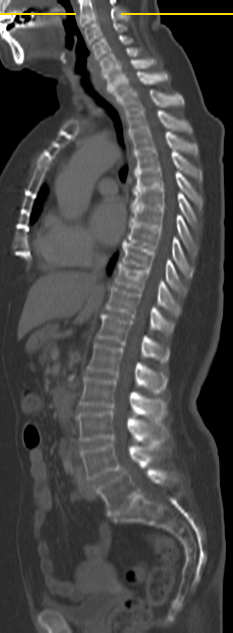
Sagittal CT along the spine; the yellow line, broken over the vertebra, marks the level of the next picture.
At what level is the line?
Level: C2.
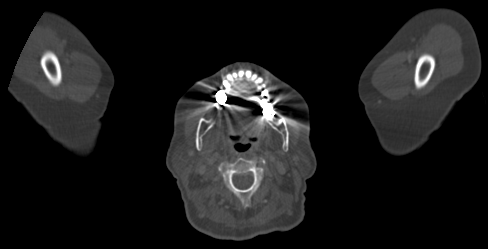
CT, axial slice, bone window.
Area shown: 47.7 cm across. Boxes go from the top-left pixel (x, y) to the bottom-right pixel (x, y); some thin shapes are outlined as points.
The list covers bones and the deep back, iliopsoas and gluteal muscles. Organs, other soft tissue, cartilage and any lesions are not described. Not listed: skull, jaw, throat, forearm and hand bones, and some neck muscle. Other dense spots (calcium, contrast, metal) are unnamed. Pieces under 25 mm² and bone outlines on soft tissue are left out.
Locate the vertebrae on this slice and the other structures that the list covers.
On this slice:
- C2: (218, 157) to (265, 207)
- Left humerus: (414, 52) to (435, 89)
- Right humerus: (40, 50) to (61, 86)